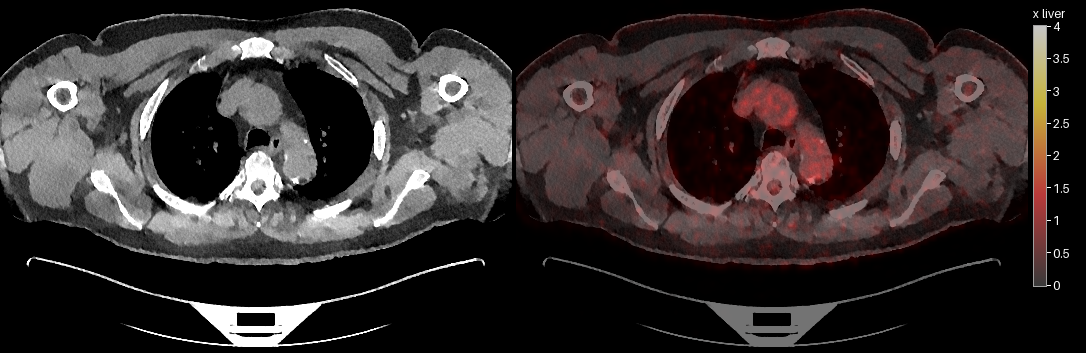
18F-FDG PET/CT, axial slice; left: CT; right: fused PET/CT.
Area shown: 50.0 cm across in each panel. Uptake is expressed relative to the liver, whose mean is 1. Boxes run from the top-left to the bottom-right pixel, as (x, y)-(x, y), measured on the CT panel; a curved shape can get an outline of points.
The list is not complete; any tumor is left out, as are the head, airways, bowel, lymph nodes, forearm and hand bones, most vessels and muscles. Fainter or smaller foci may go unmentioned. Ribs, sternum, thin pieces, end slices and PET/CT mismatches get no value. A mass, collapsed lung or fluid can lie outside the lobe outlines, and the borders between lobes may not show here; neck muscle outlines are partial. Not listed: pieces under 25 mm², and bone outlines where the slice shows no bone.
Chest.
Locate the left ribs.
At (324, 55)-(356, 83) and (374, 121)-(384, 158) and (276, 176)-(282, 187) and (311, 199)-(351, 217).
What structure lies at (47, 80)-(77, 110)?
Right humerus, mean uptake 0.3 times the liver's.
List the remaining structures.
Sternum: (239, 37)-(272, 57)
Right ribs: outline (166, 79) (168, 81) (165, 89) (157, 102) (148, 128) (141, 137) (140, 121) (144, 107) and (220, 172)-(243, 198) and outline (154, 186) (192, 206) (202, 207) (212, 202) (213, 205) (199, 214) (184, 212) (166, 203) (157, 194)
Left deep back muscles: (263, 202)-(297, 231); mean uptake 0.3 times the liver's
Right scapula: outline (95, 170) (102, 170) (123, 208) (140, 226) (132, 225) (127, 220) (111, 194) (101, 193) (95, 188) (90, 180) (90, 174); mean uptake 0.4 times the liver's
Aorta: (284, 126)-(317, 180) and (241, 84)-(280, 123); mean uptake 0.8 times the liver's
Left humerus: (439, 74)-(467, 102); mean uptake 0.4 times the liver's
Right deep back muscles: (215, 201)-(254, 231); mean uptake 0.3 times the liver's
Vertebra: (229, 153)-(279, 211); mean uptake 0.5 times the liver's
Left upper lobe: (284, 63)-(374, 200); mean uptake 0.2 times the liver's
Right upper lobe: (150, 72)-(241, 200); mean uptake 0.2 times the liver's
Left scapula: outline (416, 169) (426, 170) (429, 174) (426, 182) (406, 194) (390, 219) (376, 225) (376, 220) (386, 217) (398, 202); mean uptake 0.4 times the liver's